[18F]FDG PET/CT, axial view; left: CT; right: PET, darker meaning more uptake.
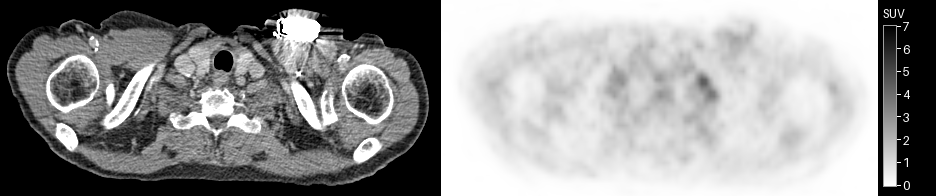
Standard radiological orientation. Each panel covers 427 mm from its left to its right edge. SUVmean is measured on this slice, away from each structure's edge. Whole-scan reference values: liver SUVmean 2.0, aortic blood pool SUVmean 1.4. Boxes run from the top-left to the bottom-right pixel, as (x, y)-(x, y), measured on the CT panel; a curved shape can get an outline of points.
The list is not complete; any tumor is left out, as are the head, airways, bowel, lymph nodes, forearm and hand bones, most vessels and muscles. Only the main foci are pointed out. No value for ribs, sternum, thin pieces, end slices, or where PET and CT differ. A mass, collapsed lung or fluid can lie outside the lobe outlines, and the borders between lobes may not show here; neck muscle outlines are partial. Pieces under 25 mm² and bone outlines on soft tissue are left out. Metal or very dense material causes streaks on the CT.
Level of the thoracic inlet.
Anatomy and uptake:
Left thyroid lobe: (235, 51)-(253, 75); SUVmean 1.8, similar to the liver
Right thyroid lobe: (190, 46)-(213, 72); SUVmean 1.8, similar to the liver
Left deep back muscles: (223, 130)-(254, 161); SUVmean 1.1
Right deep back muscles: (176, 128)-(209, 156); SUVmean 1.1
Left clavicle: outline (292, 75) (308, 95) (322, 130) (314, 127) (302, 113) (292, 89); SUVmean 0.7
Right clavicle: outline (150, 63) (154, 65) (126, 117) (106, 128) (102, 124) (103, 116) (118, 103) (136, 74); SUVmean 1.3
Left humerus: (342, 64)-(392, 123); SUVmean 0.5
Right humerus: (47, 55)-(98, 111); SUVmean 0.9
Left scapula: (320, 93)-(355, 128) and (354, 137)-(380, 162); SUVmean 0.9
Right scapula: (56, 123)-(77, 149) and (104, 84)-(114, 113); SUVmean 1.1
Vertebrae (parts of two levels): (199, 90)-(242, 113) and (173, 113)-(208, 129) and (229, 114)-(260, 132); SUVmean 2.0
There is a focus of increased uptake in the lower neck, left of the midline (peak SUV 4.4 in this picture), at (255, 74)-(275, 100). There is a focus of increased uptake in the lower neck, right of the midline (peak SUV 3.0 in this picture), at (175, 75)-(182, 84).